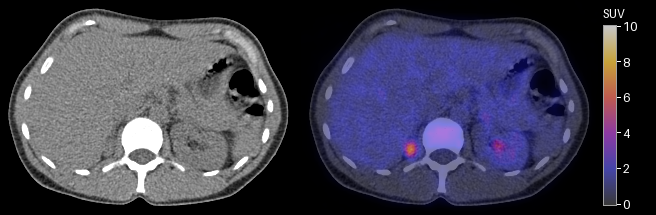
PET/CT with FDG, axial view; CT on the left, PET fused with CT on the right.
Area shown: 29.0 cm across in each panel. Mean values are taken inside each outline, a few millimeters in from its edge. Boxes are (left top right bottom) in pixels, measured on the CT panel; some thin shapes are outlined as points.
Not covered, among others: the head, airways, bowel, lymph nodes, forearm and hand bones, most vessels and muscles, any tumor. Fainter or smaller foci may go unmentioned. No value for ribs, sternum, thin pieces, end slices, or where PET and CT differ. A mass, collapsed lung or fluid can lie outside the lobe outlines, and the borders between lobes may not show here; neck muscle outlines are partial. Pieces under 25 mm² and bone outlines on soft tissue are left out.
The slice passes through the abdomen.
| Structure | Location | Uptake |
|---|---|---|
| right adrenal gland | (113 120 120 131) | - |
| left kidney | (173 120 226 168) | SUVmean about 1.9, above the liver |
| liver | (29 29 232 165) | SUVmean about 1.6 |
| pancreas | (178 91 223 127) and (224 108 231 119) | SUVmean about 1.7, similar to the liver |
| spleen | (233 125 258 157) | - |
| stomach | (190 60 231 119) | SUVmean about 1.7, similar to the liver |
| aorta | (149 103 168 119) | SUVmean about 1.4, similar to the liver |
| inferior vena cava | (115 97 143 119) | SUVmean about 1.3, below the liver |
| left deep back muscles | (147 168 214 199) | SUVmean about 0.5 |
| right deep back muscles | (76 171 135 197) | SUVmean about 0.6 |
| left psoas | (164 140 168 153) | - |
| vertebra | (122 119 162 152) and outline 122,159 127,159 140,166 155,162 157,159 161,159 161,161 157,162 153,169 144,173 142,192 137,192 137,171 130,169 126,162 120,164 and (104 165 110 170) | SUVmean about 2.6 |
| right ribs | (42 57 52 71) and (25 86 31 97) and (22 123 28 137) and (42 157 54 167) and (76 171 88 174) | - |
| left ribs | (259 80 265 91) and (267 100 272 110) and (263 129 268 140) and (235 157 246 168) and (206 171 218 174) | - |
Increased uptake in or close to the left kidney lies at (194 141 200 148); peak SUV 4.7 in this picture.
There is also increased uptake at (105 143 114 155) (peak SUV 7.2 in this picture).